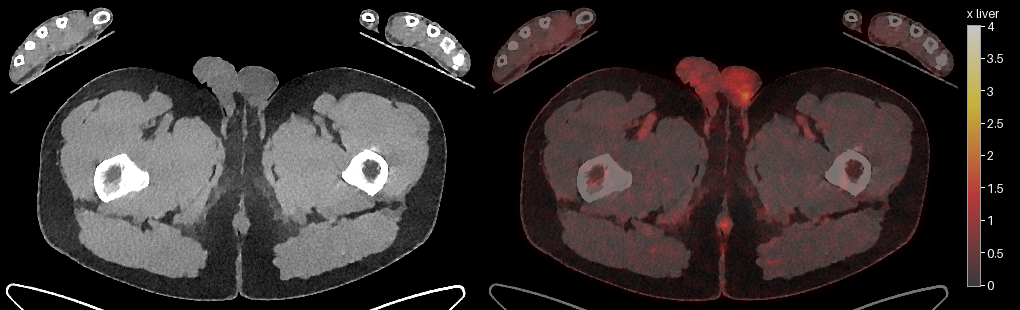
[18F]FDG PET/CT, axial view; CT on the left, PET fused with CT on the right.
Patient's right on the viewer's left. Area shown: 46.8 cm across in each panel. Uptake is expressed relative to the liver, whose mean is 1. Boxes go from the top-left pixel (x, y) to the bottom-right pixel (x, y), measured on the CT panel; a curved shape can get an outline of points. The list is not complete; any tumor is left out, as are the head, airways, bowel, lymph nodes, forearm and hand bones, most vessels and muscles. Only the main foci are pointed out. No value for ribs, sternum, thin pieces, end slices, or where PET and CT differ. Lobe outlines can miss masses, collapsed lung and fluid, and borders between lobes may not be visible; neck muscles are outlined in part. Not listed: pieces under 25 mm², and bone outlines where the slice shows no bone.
Upper thighs.
Left gluteus maximus (278, 211) to (397, 276): mean uptake 0.2 times the liver's. Right gluteus maximus, (81, 212) to (203, 274), mean uptake 0.2 times the liver's. The left femur is at (345, 148) to (388, 195), mean uptake 0.3 times the liver's. Right femur, (94, 153) to (149, 201), mean uptake 0.3 times the liver's.